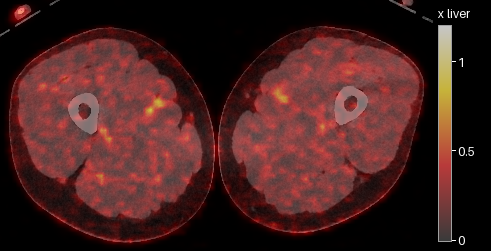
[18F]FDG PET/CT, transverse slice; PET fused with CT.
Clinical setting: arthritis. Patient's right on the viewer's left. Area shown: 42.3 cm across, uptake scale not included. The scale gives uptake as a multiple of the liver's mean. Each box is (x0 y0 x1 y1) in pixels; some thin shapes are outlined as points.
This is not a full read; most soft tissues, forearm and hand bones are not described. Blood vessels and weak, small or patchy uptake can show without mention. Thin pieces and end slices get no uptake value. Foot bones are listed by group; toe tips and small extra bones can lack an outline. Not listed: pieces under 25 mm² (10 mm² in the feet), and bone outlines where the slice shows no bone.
Thigh level.
The left femur is at (334 85 368 124), mean uptake 0.2 times the liver's. Right femur (68 91 99 133): mean uptake 0.1 times the liver's.